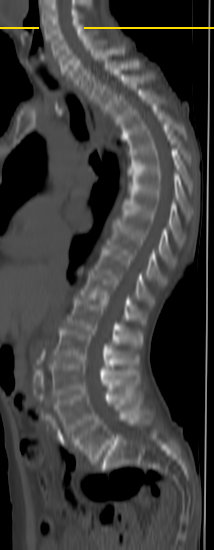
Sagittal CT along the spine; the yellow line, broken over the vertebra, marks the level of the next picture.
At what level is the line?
The line runs through the body of C4.
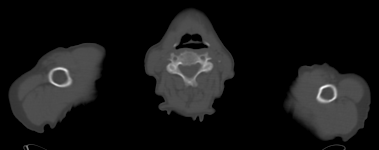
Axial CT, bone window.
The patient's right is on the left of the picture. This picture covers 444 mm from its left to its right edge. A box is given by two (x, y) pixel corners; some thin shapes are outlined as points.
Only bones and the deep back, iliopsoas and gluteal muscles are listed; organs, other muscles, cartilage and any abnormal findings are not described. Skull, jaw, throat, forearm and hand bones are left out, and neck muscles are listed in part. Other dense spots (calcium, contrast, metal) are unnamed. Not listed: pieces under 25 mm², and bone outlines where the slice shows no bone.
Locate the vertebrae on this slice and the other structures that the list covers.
[{"structure": "C4 vertebra", "location": "(167, 51)-(212, 86)"}, {"structure": "left humerus", "location": "(317, 84)-(337, 103)"}, {"structure": "right humerus", "location": "(48, 67)-(71, 87)"}]